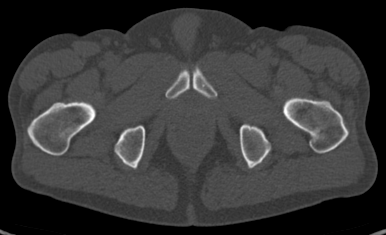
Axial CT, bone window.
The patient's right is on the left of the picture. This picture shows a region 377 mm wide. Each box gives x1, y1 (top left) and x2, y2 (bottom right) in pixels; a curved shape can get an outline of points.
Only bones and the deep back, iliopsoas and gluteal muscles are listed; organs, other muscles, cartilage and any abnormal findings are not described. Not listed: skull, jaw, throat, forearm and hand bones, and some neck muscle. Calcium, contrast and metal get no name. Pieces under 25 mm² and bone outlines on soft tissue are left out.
Pelvis.
Structures:
- Left ischium: x1=239 y1=124 x2=271 y2=168
- Left pubic body: x1=192 y1=65 x2=217 y2=101
- Right ischium: x1=115 y1=125 x2=145 y2=168
- Right pubic body: x1=166 y1=69 x2=189 y2=100
- Left femur: x1=282 y1=96 x2=348 y2=153
- Right femur: x1=27 y1=100 x2=96 y2=155
- Left gluteus maximus: x1=206 y1=150 x2=358 y2=208
- Right gluteus maximus: x1=25 y1=155 x2=174 y2=208
- Left iliopsoas: x1=278 y1=62 x2=309 y2=91
- Right iliopsoas: x1=70 y1=70 x2=98 y2=94